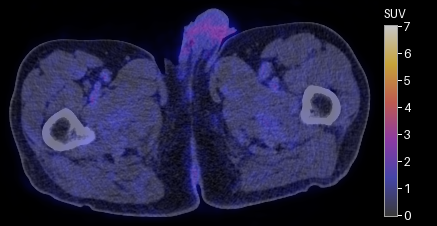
PET/CT with FDG, axial view; fused image.
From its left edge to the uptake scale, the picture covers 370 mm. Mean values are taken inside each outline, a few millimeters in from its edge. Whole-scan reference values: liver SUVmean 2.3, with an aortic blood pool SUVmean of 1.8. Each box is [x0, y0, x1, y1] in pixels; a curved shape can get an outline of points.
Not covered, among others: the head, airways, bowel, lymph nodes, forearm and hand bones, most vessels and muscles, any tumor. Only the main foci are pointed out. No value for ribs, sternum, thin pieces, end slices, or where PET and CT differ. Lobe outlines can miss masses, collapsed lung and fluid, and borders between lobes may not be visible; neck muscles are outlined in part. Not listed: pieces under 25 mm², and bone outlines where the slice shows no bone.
Level of the upper thighs, below the pelvic bones.
| Structure | Location | Uptake |
|---|---|---|
| left gluteus maximus | [245, 136, 335, 187] | mean SUV 0.7 |
| right gluteus maximus | [48, 159, 160, 199] | mean SUV 0.7 |
| left femur | [299, 85, 340, 124] | mean SUV 0.5 |
| right femur | [42, 108, 94, 150] | mean SUV 0.5 |